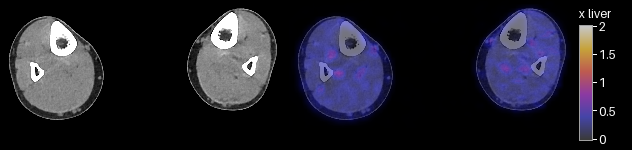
PET/CT with FDG, transverse slice; left: CT; right: fused PET/CT.
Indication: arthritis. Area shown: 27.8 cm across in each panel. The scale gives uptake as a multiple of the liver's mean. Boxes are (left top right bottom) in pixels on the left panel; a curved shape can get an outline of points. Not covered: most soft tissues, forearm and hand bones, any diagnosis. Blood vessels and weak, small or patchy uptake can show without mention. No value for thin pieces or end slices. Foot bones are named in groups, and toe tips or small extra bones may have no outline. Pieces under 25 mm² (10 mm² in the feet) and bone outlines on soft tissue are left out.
Lower legs.
On this slice:
Left fibula: (242 56 258 75)
Right fibula: (30 62 43 81)
Left tibia: (211 11 238 49); mean uptake 0.1 times the liver's
Right tibia: (49 21 77 56); mean uptake 0.1 times the liver's